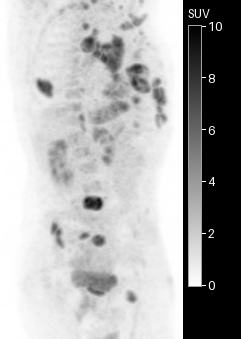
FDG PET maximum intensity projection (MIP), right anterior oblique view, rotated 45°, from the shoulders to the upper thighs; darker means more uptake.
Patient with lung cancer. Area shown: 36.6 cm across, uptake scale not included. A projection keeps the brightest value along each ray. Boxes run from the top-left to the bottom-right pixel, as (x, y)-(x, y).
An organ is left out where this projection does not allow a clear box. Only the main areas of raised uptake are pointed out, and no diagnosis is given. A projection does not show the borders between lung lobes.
| Structure | Location | Uptake |
|---|---|---|
| heart | (81, 56)-(158, 110) | peak SUV 8.3 in this picture |
| left kidney | (80, 113)-(126, 171) | peak SUV 5.2 in this picture |
| right kidney | (39, 135)-(85, 204) | peak SUV 5.0 in this picture |
There is a focus of increased uptake over the spine (peak SUV 9.4 in this picture), at (80, 196)-(104, 210). Increased uptake in the chest covers (79, 27)-(125, 68) (peak SUV 8.1 in this picture). There is a focus of increased uptake in the chest, left of the midline (peak SUV 8.1 in this picture), at (126, 62)-(151, 89). There is a focus of increased uptake in the chest, right of the midline (peak SUV 7.6 in this picture), at (34, 77)-(54, 98). A focus of increased uptake lies over the sacrum, at (91, 235)-(105, 246); peak SUV 7.0 in this picture. A focus of increased uptake lies in the chest, left of the midline, at (150, 86)-(167, 113); peak SUV 6.7 in this picture.
Further areas of uptake project over the abdomen or pelvis at (73, 271)-(117, 292); peak SUV 5.9 in this picture.